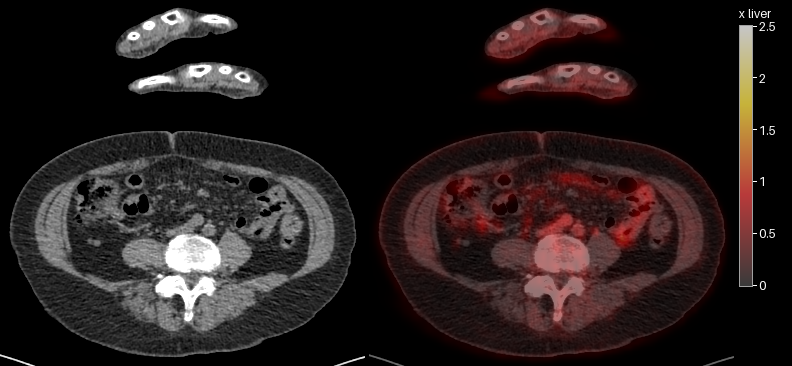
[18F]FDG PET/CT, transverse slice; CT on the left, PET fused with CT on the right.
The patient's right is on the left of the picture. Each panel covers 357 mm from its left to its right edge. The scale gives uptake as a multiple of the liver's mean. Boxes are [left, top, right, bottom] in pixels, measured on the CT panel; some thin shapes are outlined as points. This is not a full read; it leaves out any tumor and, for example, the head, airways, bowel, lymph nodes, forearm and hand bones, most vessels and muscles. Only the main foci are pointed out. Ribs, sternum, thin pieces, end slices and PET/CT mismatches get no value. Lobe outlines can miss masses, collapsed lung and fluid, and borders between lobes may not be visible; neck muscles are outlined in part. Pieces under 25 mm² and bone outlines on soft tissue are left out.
Abdomen.
| Structure | Location | Uptake |
|---|---|---|
| left common iliac artery | [203, 223, 216, 235] | - |
| right common iliac artery | [189, 214, 203, 225] | - |
| left deep back muscles | [197, 287, 252, 329] | mean uptake 0.3 times the liver's |
| right deep back muscles | [124, 288, 182, 329] | mean uptake 0.2 times the liver's |
| left psoas | [220, 233, 248, 270] | mean uptake 0.2 times the liver's |
| right psoas | [124, 239, 162, 269] | mean uptake 0.2 times the liver's |
| vertebrae (parts of two levels) | [167, 236, 219, 272] and [157, 276, 180, 292] and [204, 277, 216, 289] and outline 178,280 183,280 189,291 200,280 211,288 209,293 200,293 194,299 189,319 184,318 186,303 183,297 179,293 166,296 170,285 | mean uptake 0.5 times the liver's |